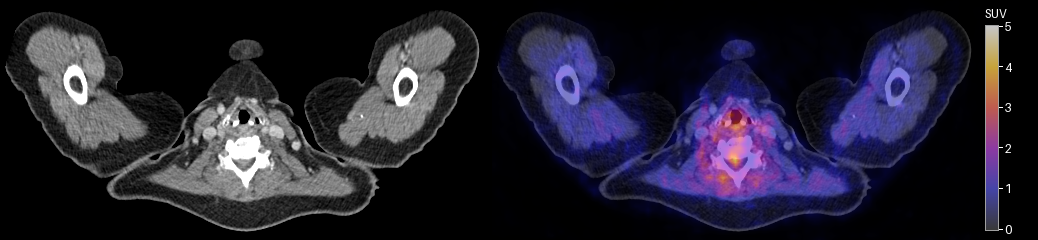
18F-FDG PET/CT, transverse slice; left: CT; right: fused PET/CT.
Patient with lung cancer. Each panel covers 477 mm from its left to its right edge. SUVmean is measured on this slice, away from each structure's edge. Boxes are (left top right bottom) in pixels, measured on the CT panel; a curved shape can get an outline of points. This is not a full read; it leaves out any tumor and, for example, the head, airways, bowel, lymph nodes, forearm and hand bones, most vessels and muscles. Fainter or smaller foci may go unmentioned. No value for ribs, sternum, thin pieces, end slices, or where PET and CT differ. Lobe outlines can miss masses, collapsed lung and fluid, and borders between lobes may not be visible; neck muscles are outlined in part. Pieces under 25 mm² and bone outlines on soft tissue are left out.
Level of the middle cervical spine.
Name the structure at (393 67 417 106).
Left humerus, SUVmean 0.8.
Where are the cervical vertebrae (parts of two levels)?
At (229 137 257 150) and outline 228,141 238,151 247,151 259,141 257,153 270,151 267,159 273,165 258,167 246,187 233,168 220,165 218,155 231,156 226,150.
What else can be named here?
Right deep back muscles (part): (209 172 237 194); SUVmean 2.2
Left deep back muscles (part): (252 169 279 194); SUVmean 1.9
Right humerus: (63 64 87 104); SUVmean 0.8